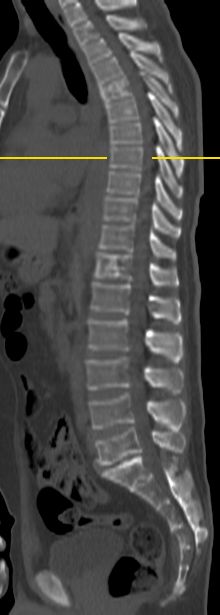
The yellow line on this side view shows where the following axial slice lies.
The line runs through the body of T8.
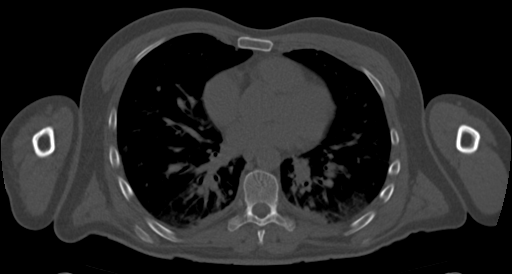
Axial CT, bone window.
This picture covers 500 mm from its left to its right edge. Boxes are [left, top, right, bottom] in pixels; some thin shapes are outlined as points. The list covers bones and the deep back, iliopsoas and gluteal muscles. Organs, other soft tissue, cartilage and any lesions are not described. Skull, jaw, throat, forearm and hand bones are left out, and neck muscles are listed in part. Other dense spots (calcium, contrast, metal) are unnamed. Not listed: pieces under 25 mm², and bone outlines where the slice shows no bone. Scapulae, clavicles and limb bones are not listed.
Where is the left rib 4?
At [363, 69, 384, 97].
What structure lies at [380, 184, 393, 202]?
Left rib 7.
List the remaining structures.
Right paraspinal muscles: [214, 226, 256, 248]
Part of T7: [258, 229, 263, 240]
Left rib 5: [391, 129, 397, 145]
Left paraspinal muscles: [266, 226, 305, 248]
Sternum: [238, 36, 272, 51]
Left rib 6: [388, 160, 399, 174]
Right rib 4: [134, 40, 162, 65]
Right rib 8: [147, 220, 182, 242]
Right rib 6: [109, 147, 119, 166]
Right rib 7: [118, 178, 133, 200]
T8: [228, 171, 294, 231]
Left rib 8: [345, 212, 373, 234]
Right rib 5: [109, 109, 116, 130]